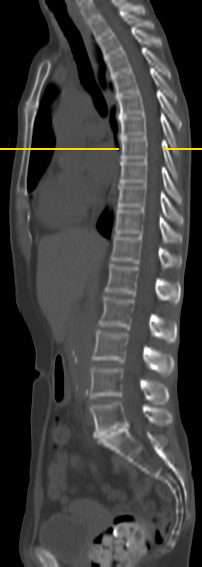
The yellow line on this side view shows where the following axial slice lies.
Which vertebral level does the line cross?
The line runs through the body of T8.
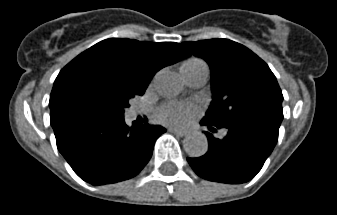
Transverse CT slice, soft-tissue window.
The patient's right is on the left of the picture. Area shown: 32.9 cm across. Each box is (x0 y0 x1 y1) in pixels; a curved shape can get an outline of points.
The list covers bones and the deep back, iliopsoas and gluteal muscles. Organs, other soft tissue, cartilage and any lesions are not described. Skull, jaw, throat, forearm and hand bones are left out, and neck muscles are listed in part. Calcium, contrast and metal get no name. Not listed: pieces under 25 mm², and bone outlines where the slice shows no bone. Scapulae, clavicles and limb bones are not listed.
The part of T7 is at (166 185 171 192). T8 vertebra: outline 164,135 177,142 183,163 178,168 173,161 164,160 156,171 163,176 183,172 191,181 148,180 137,186 138,179 154,171 155,142. Left 3rd rib: (220 33 238 41). The left 4th rib is at (268 64 279 78). Left 5th rib at (282 90 287 100). Left 6th rib at (283 107 289 118). Left 7th rib: (279 127 282 144). The left 8th rib is at (245 159 269 187). Right 3rd rib at (88 33 115 47). The right 4th rib is at (49 70 58 83). The right 5th rib is at (43 94 48 107). Right 6th rib at (43 113 48 127). Right 7th rib at (51 134 58 155). Right 8th rib at (66 164 96 189). Sternum at (153 33 181 41). The left deep back muscles are at (174 184 213 200). Right deep back muscles at (133 182 165 198).